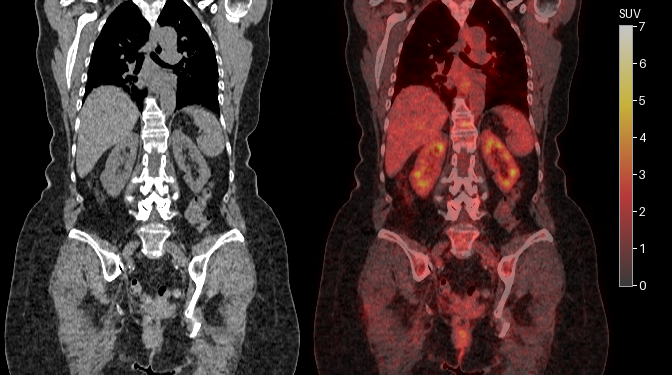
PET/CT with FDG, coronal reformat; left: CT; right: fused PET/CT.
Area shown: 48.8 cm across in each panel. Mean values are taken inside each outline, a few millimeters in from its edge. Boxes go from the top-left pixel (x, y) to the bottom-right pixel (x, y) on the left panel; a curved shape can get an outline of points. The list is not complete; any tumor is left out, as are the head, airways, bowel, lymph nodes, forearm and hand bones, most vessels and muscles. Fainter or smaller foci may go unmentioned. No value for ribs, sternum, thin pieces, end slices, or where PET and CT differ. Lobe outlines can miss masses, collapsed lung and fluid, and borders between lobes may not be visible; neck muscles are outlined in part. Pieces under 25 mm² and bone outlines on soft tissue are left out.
The plane lies in the back part of the trunk.
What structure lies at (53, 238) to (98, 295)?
Right gluteus medius, SUVmean 0.7.
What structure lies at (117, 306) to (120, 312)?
Right hip bone.
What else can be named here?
Left upper lobe: (157, 0) to (217, 93); SUVmean 0.6
Left scapula: (226, 13) to (238, 23) and (210, 4) to (216, 12)
Left gluteus medius: (210, 240) to (252, 297); SUVmean 0.7
Right scapula: outline (82, 11) (86, 13) (95, 11) (95, 18) (84, 23) (79, 32) (68, 85) (66, 81) (66, 58) (76, 35) (77, 21) and (60, 0) to (73, 5); SUVmean 1.2
Left iliac vein: (163, 240) to (186, 265); SUVmean 1.4
Left gluteus maximus: (193, 294) to (245, 374); SUVmean 0.7
Left humerus: (224, 0) to (250, 16); SUVmean 0.5
Aorta: (160, 84) to (175, 115) and (157, 28) to (176, 46); SUVmean 1.7
Right middle lobe: (101, 71) to (106, 72)
Left iliacus: (192, 236) to (216, 252); SUVmean 0.7
Right gluteus maximus: (60, 291) to (112, 374); SUVmean 0.8
Spleen: (182, 107) to (224, 156); SUVmean 2.1
Left ribs: (184, 0) to (188, 5) and (160, 0) to (164, 6) and (201, 24) to (210, 35) and (212, 41) to (216, 50) and (217, 56) to (220, 65) and (218, 69) to (222, 76) and (218, 82) to (223, 89) and (218, 94) to (222, 104) and (220, 114) to (224, 126) and (227, 142) to (230, 153) and (229, 171) to (233, 179) and (224, 193) to (227, 200)
Left kidney: (171, 129) to (210, 192); SUVmean 2.9
Liver: (76, 86) to (137, 177); SUVmean 2.2
Right ribs: (134, 0) to (137, 5) and (98, 21) to (105, 29) and (90, 43) to (92, 53) and (85, 58) to (89, 66) and (81, 73) to (86, 81) and (79, 88) to (83, 95) and (76, 101) to (80, 110) and (74, 118) to (78, 128) and (72, 144) to (75, 155) and (71, 172) to (73, 181) and (76, 195) to (81, 200)
Vertebrae (parts of 10 levels): (140, 0) to (158, 16) and (146, 17) to (156, 25) and (142, 99) to (160, 115) and (142, 116) to (167, 132) and (142, 131) to (167, 151) and (142, 154) to (147, 164) and (161, 156) to (165, 168) and outline (144, 167) (147, 175) (152, 180) (159, 177) (160, 169) (163, 169) (167, 176) (171, 176) (172, 181) (162, 180) (162, 194) (158, 192) (153, 183) (144, 194) (145, 180) (132, 181) (135, 176) (137, 178) (142, 173) and (140, 186) to (142, 192) and (164, 186) to (167, 192) and (142, 191) to (165, 207) and (172, 191) to (177, 198) and (126, 195) to (132, 201) and (157, 199) to (176, 218) and (130, 202) to (150, 218) and (158, 223) to (161, 226) and (139, 229) to (169, 252); SUVmean 2.2
Right clavicle: (85, 0) to (95, 3)
Right ilium: outline (71, 229) (85, 232) (102, 249) (117, 255) (120, 273) (111, 280) (107, 280) (103, 273) (102, 262) (95, 249) (86, 241) (70, 237) (68, 234); SUVmean 1.8
Right upper lobe: (88, 2) to (149, 74); SUVmean 0.6
Left iliac artery: (180, 244) to (183, 248)
Left clavicle: (198, 0) to (212, 8)
Right kidney: (100, 133) to (137, 196); SUVmean 2.8
Right iliac vein: (123, 242) to (137, 258)
Pulmonary artery: (162, 51) to (178, 63); SUVmean 1.5
Right iliacus: (91, 234) to (113, 248)
Left hip bone: outline (231, 229) (237, 229) (240, 232) (242, 241) (232, 239) (228, 243) (217, 246) (209, 255) (205, 264) (202, 286) (192, 309) (192, 318) (196, 322) (200, 322) (200, 325) (195, 335) (190, 336) (193, 329) (193, 321) (185, 316) (184, 311) (196, 290) (196, 283) (189, 275) (189, 262) (196, 255) (205, 253) (220, 236); SUVmean 1.6
Left lower lobe: (176, 77) to (217, 110); SUVmean 0.7
Right lower lobe: outline (123, 67) (126, 67) (126, 70) (120, 73) (120, 78) (124, 81) (126, 77) (136, 77) (136, 80) (129, 78) (118, 85) (117, 83) (102, 83) (101, 81) (98, 85) (92, 85) (90, 89) (88, 87) (84, 96) (88, 75) (106, 73) (112, 69) (122, 69) and (132, 86) to (140, 102)
On PET there is increased uptake at (179, 141) to (181, 145), (188, 144) to (190, 147) and (202, 171) to (205, 175), in or next to the left kidney (highest among them: peak SUV 4.6 in this picture). Increased uptake in or close to the right kidney lies at (107, 172) to (109, 175), (110, 182) to (114, 183) and (129, 144) to (133, 149); brightest of these: peak SUV 4.7 in this picture.